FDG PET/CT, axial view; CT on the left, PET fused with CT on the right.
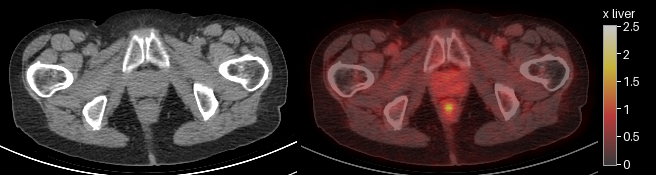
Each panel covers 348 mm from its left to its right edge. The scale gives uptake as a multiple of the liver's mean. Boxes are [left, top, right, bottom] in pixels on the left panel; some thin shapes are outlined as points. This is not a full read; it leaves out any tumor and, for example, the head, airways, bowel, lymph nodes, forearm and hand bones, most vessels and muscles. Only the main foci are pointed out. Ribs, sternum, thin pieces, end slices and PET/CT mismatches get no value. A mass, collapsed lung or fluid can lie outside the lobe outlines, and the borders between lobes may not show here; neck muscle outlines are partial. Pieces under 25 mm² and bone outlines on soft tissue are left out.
Pelvis.
On this slice:
- Left gluteus maximus: [175, 95, 259, 145]; about 0.2 x liver
- Right gluteus maximus: [43, 104, 125, 146]; about 0.3 x liver
- Left iliopsoas muscle: [210, 42, 231, 57]; about 0.3 x liver
- Right iliopsoas muscle: [64, 52, 82, 68]; about 0.4 x liver
- Left pubis: [145, 30, 168, 68]; about 0.4 x liver
- Left ischium: [194, 83, 217, 120]; about 0.4 x liver
- Right pubis: [123, 35, 143, 73]; about 0.6 x liver
- Right ischium: [83, 96, 105, 129]; about 0.4 x liver
- Left femur: [219, 54, 268, 90]; about 0.2 x liver
- Right femur: [27, 62, 73, 96]; about 0.3 x liver